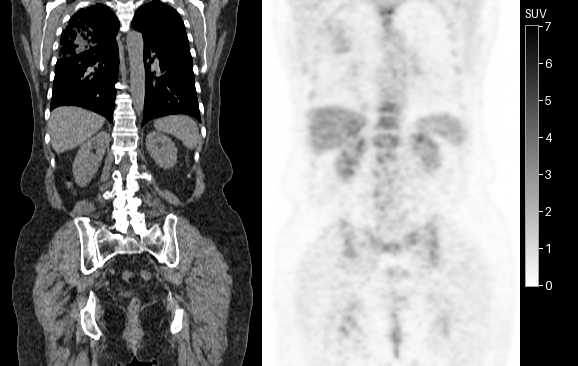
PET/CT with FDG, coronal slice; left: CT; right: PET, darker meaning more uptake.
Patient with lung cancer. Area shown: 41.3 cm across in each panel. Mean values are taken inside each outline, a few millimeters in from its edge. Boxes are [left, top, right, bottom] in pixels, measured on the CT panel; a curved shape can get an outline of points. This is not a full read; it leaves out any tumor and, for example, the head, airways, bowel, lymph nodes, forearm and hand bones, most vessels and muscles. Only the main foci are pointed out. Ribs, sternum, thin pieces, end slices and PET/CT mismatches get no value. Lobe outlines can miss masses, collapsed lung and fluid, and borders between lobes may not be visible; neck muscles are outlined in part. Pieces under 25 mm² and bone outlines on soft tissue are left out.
The plane lies in the back part of the trunk.
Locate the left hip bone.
At [168, 295, 171, 301].
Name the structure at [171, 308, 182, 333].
Left ischium, SUVmean about 1.2.
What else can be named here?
Left gluteus medius: [177, 218, 198, 267]; SUVmean about 0.6
Left scapula: outline 188,0 201,0 201,3 202,4 203,4 203,8 202,9 202,12 203,13 203,18 204,19 204,35 205,36 205,40 206,41 206,46 205,47 205,50 204,51 204,57 205,58 205,68 204,69 204,70 202,70 202,66 203,66 204,65 204,47 205,46 205,39 204,38 204,23 203,22 203,17 201,14 201,11 200,10 199,10 199,9 198,8 195,7 195,6 194,5 193,5 193,4 192,3 191,3 191,2 190,1 188,1
Right gluteus maximus: [34, 255, 66, 365]; SUVmean about 0.6
Left gluteus maximus: [185, 238, 228, 365]; SUVmean about 0.6
Right ilium: [74, 216, 99, 273]; SUVmean about 1.6
Left lower lobe: [142, 43, 199, 123]; SUVmean about 0.5
Left ribs: [161, 0, 173, 3] and [133, 2, 140, 7] and [177, 8, 183, 14] and [184, 21, 189, 27] and [188, 34, 192, 42] and [191, 49, 194, 57] and [193, 66, 197, 74] and [195, 83, 199, 93] and [199, 103, 203, 113] and [202, 126, 204, 136] and [195, 152, 198, 160]
Sacrum: [94, 223, 164, 266]; SUVmean about 1.7
Left deep back muscles: [141, 193, 161, 213]; SUVmean about 0.8
Left ilium: [160, 214, 178, 267]; SUVmean about 2.0
Right lower lobe: [50, 41, 118, 121]; SUVmean about 0.7
Spleen: [154, 116, 200, 147]; SUVmean about 1.8
Vertebrae (parts of 11 levels): [116, 2, 133, 16] and [119, 17, 130, 29] and [115, 84, 122, 87] and [118, 94, 127, 97] and [114, 99, 133, 113] and [113, 116, 136, 130] and [111, 133, 137, 149] and [128, 150, 135, 162] and [113, 152, 124, 162] and outline 134,163 138,173 141,175 142,173 146,173 150,177 149,179 145,177 134,177 134,181 132,182 133,192 130,194 130,190 127,187 127,175 130,172 131,165 and [112, 171, 121, 189] and outline 114,182 116,182 118,191 126,190 133,199 136,197 135,209 130,207 126,198 120,209 116,194 108,198 103,196 105,191 112,189 and [134, 182, 138, 190] and [112, 199, 141, 220] and [109, 214, 127, 230] and [130, 214, 143, 230]; SUVmean about 2.7
Right gluteus medius: [50, 220, 77, 279]; SUVmean about 0.6
Right upper lobe: [75, 4, 118, 46]; SUVmean about 0.6
Right hip bone: [81, 291, 100, 339]; SUVmean about 1.4
Aorta: [127, 30, 145, 113]; SUVmean about 1.5
Right kidney: [72, 131, 108, 187]; SUVmean about 2.3
Left kidney: [146, 131, 176, 168]; SUVmean about 2.3
Left upper lobe: [131, 0, 188, 50]; SUVmean about 0.4
Right scapula: outline 48,0 64,1 49,11 45,21 41,45 41,70 40,47; SUVmean about 1.3
Right ribs: [76, 2, 86, 8] and [109, 2, 114, 7] and [62, 15, 68, 23] and [56, 28, 61, 35] and [53, 41, 57, 50] and [51, 58, 55, 65] and [50, 73, 53, 80] and [48, 90, 50, 98] and [45, 109, 49, 117] and [45, 133, 49, 142] and [50, 158, 53, 166]
Liver: [48, 107, 103, 153]; SUVmean about 2.5
Right psoas: [101, 154, 110, 187]